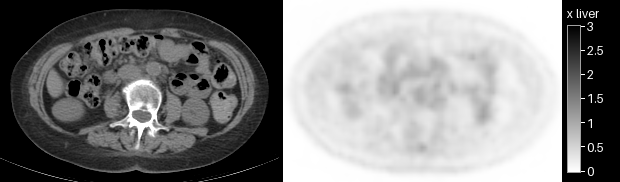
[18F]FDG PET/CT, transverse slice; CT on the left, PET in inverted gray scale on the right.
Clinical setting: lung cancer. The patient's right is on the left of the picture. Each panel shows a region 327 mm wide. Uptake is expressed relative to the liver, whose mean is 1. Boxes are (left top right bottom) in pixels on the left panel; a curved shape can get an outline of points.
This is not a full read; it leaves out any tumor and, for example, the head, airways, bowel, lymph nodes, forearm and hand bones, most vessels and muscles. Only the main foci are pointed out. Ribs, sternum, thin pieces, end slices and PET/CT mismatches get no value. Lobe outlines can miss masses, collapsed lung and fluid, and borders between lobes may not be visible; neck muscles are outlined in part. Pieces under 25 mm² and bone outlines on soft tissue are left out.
The slice passes through the abdomen.
On this slice:
Left kidney: (182 98 208 124)
Right kidney: (53 98 83 120)
Liver: (47 69 64 97)
Aorta: (145 61 161 76)
Inferior vena cava: (118 65 138 78)
Left deep back muscles: (143 133 190 154); mean uptake 0.4 times the liver's
Right deep back muscles: (90 129 135 152); mean uptake 0.5 times the liver's
Left psoas: (165 94 179 122); mean uptake 0.3 times the liver's
Right psoas: (104 93 120 116); mean uptake 0.5 times the liver's
Vertebra: outline 142,80 150,82 160,92 161,99 155,116 157,122 167,129 160,128 152,133 151,128 145,126 136,147 139,132 136,125 110,125 129,114 124,90; mean uptake 0.8 times the liver's